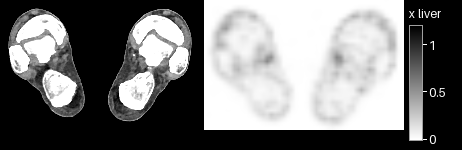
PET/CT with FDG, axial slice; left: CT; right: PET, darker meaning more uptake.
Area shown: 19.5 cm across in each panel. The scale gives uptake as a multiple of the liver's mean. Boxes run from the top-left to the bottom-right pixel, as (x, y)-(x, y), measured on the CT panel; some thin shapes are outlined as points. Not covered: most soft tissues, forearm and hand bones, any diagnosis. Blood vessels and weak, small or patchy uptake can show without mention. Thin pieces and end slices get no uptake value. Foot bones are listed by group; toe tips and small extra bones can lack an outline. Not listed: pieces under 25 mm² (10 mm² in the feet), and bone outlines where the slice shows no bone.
The slice passes through the ankles or feet.
Left fibula (168, 46)-(189, 73): mean uptake 0.1 times the liver's. Right fibula, (10, 43)-(31, 71), mean uptake 0.1 times the liver's. Left tibia, (133, 16)-(184, 47), mean uptake 0.1 times the liver's. The right tibia is at (16, 14)-(65, 45), mean uptake 0.1 times the liver's. Left tarsal bones (119, 72)-(154, 108) and (139, 32)-(177, 67): mean uptake 0.1 times the liver's. The right tarsal bones are at (44, 69)-(74, 105) and (21, 32)-(55, 62), mean uptake 0.1 times the liver's.